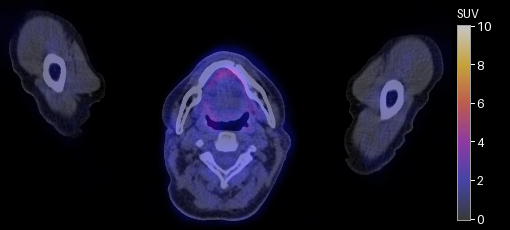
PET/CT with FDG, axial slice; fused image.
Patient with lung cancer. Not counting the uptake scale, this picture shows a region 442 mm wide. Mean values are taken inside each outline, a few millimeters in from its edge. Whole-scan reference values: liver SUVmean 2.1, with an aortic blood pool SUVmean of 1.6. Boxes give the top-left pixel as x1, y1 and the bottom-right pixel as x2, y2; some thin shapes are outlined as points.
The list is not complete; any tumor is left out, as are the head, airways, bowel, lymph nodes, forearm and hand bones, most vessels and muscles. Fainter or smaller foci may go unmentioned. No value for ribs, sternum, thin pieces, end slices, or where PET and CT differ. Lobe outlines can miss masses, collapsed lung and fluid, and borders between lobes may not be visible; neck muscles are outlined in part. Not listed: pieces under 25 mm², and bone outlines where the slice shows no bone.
Level of the upper cervical spine.
[{"structure": "left humerus", "location": "x1=380 y1=79 x2=402 y2=119", "uptake": "SUVmean about 1.2"}, {"structure": "right humerus", "location": "x1=43 y1=53 x2=65 y2=92", "uptake": "SUVmean about 1.0"}, {"structure": "cervical vertebra", "location": "x1=216 y1=133 x2=236 y2=150 and x1=197 y1=140 x2=202 y2=145 and outline 251,145 255,146 255,150 249,153 252,159 227,180 226,187 220,185 220,177 200,159 203,153 209,153 215,164 226,171 236,164 242,154 248,152"}]
There is a focus of increased uptake at the level of the upper neck, over 4 cm in front of the spine, near the midline (peak SUV 3.7 in this picture), at x1=213 y1=68 x2=243 y2=82.